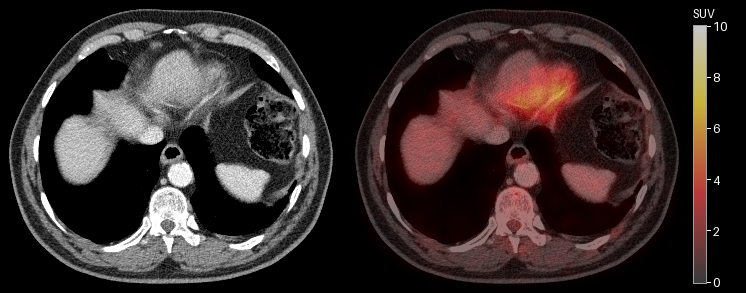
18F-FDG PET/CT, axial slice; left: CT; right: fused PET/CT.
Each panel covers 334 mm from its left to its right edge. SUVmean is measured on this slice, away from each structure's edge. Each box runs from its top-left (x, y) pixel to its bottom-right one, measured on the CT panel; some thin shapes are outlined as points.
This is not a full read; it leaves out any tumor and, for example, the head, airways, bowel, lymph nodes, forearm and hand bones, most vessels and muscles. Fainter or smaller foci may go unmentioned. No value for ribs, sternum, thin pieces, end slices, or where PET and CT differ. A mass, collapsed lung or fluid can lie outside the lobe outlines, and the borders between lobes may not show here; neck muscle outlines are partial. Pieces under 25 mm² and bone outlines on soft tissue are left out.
Lower chest and upper abdomen.
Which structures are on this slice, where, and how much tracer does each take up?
Outlined structures:
Liver: (55, 90) to (146, 180) and (147, 49) to (200, 99); SUVmean 1.9
Left lower lobe: outline (189, 127) (200, 130) (215, 182) (232, 200) (247, 206) (271, 207) (286, 198) (276, 219) (248, 234) (216, 233) (204, 225) (190, 200) (196, 189) (195, 172) (180, 142) (184, 130); SUVmean 0.5, well below the liver
Right lower lobe: (39, 93) to (165, 242); SUVmean 0.3, well below the liver
Right middle lobe: (49, 49) to (123, 103); SUVmean 0.3, well below the liver
Left upper lobe: outline (252, 55) (257, 55) (282, 78) (288, 92) (281, 91) (260, 76) (250, 59)
Spleen: (215, 163) to (269, 200); SUVmean 1.7, similar to the liver
Aorta: (167, 163) to (192, 186); SUVmean 1.5, below the liver
Inferior vena cava: (138, 126) to (163, 143); SUVmean 1.2, below the liver
Left deep back muscles: (173, 240) to (226, 266); SUVmean 1.0
Right deep back muscles: (115, 240) to (165, 265); SUVmean 0.8
Vertebrae (parts of two levels): (150, 187) to (199, 245) and (164, 238) to (172, 253); SUVmean 1.8
Right ribs: (43, 81) to (55, 105) and (33, 135) to (38, 159) and (41, 192) to (62, 228) and outline (146, 217) (150, 224) (138, 241) (117, 251) (104, 251) (103, 247) (114, 246) (131, 237) (141, 227)
Left ribs: (270, 61) to (279, 69) and (292, 89) to (303, 108) and (303, 135) to (308, 156) and (289, 184) to (300, 208) and (187, 216) to (196, 228) and (232, 235) to (263, 248)